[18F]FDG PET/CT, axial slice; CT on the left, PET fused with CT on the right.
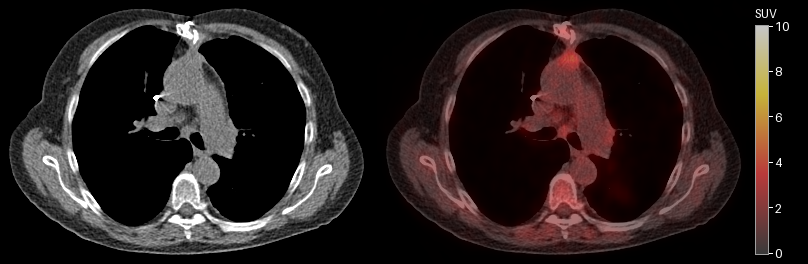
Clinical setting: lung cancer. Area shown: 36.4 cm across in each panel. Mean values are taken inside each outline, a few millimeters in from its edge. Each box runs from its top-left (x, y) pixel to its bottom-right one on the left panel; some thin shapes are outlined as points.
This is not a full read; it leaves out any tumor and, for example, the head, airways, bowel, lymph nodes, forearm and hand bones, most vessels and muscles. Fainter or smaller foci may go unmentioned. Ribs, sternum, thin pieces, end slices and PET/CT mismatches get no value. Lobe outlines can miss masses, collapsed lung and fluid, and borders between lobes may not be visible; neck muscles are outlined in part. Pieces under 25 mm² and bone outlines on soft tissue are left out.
The slice passes through the chest.
The left lower lobe is at (207, 156) to (298, 221), SUVmean about 0.3. Right lower lobe, (87, 139) to (190, 224), SUVmean about 0.3. Left upper lobe, (199, 37) to (304, 166), SUVmean about 0.3. The right upper lobe is at (73, 26) to (177, 182), SUVmean about 0.3. Aorta, (167, 62) to (203, 102) and (193, 156) to (220, 186), SUVmean about 1.6. Pulmonary artery, (199, 90) to (227, 150), SUVmean about 1.5. Left deep back muscles, (193, 223) to (221, 239), SUVmean about 1.6. Right deep back muscles, (153, 225) to (183, 241), SUVmean about 1.7. The left scapula is at (283, 165) to (331, 212). Right scapula: (43, 156) to (86, 206). Vertebrae (parts of two levels) (173, 174) to (200, 209) and (168, 216) to (204, 229) and (185, 231) to (189, 236): SUVmean about 2.6. Right ribs at (90, 34) to (123, 65) and (68, 96) to (78, 122) and (68, 151) to (78, 172) and (82, 190) to (100, 213). Left ribs: (267, 48) to (289, 67) and (298, 85) to (309, 104) and (305, 123) to (312, 142) and (288, 163) to (303, 192) and outline (204, 202) (206, 210) (213, 217) (225, 222) (249, 223) (267, 219) (261, 226) (252, 229) (227, 231) (204, 214) (202, 210).
A focus of increased uptake lies in the chest, near the midline, next to the aorta and the left upper lobe, at (185, 52) to (201, 64); peak SUV 4.2 in this picture.